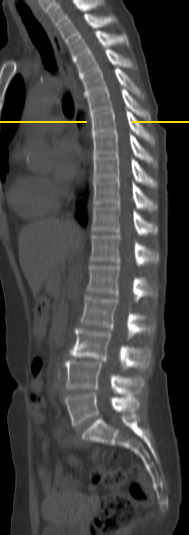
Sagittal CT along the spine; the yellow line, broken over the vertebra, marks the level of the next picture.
The line crosses the T7 vertebral body.
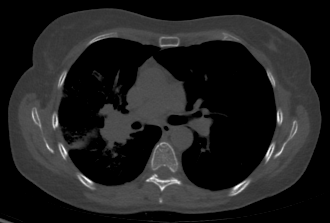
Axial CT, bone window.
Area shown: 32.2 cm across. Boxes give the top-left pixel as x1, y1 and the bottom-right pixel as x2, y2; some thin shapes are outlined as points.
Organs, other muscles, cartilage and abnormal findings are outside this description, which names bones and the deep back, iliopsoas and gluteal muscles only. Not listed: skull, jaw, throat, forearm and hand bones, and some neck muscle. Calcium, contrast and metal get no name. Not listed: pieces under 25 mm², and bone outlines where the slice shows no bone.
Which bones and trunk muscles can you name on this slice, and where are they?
[{"structure": "T7 vertebra", "location": "x1=151 y1=142 x2=177 y2=172 and x1=146 y1=176 x2=181 y2=189"}, {"structure": "left 3rd rib", "location": "x1=223 y1=34 x2=240 y2=42"}, {"structure": "left 4th rib", "location": "x1=268 y1=72 x2=275 y2=87"}, {"structure": "left 5th rib", "location": "x1=277 y1=110 x2=282 y2=125"}, {"structure": "left 6th rib", "location": "x1=265 y1=144 x2=273 y2=162"}, {"structure": "left 7th rib", "location": "x1=228 y1=181 x2=248 y2=195"}, {"structure": "right 3rd rib", "location": "x1=87 y1=33 x2=112 y2=45"}, {"structure": "right 4th rib", "location": "x1=57 y1=72 x2=65 y2=88"}, {"structure": "right 5th rib", "location": "x1=52 y1=113 x2=57 y2=129"}, {"structure": "right 6th rib", "location": "x1=59 y1=144 x2=67 y2=160"}, {"structure": "right 7th rib", "location": "x1=77 y1=175 x2=94 y2=189"}, {"structure": "sternum", "location": "x1=159 y1=36 x2=179 y2=46"}, {"structure": "left scapula", "location": "x1=274 y1=121 x2=297 y2=156"}, {"structure": "right scapula", "location": "x1=31 y1=108 x2=52 y2=151"}, {"structure": "left deep back muscles", "location": "x1=165 y1=187 x2=194 y2=203"}, {"structure": "right deep back muscles", "location": "x1=131 y1=184 x2=157 y2=201"}]